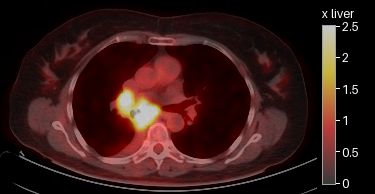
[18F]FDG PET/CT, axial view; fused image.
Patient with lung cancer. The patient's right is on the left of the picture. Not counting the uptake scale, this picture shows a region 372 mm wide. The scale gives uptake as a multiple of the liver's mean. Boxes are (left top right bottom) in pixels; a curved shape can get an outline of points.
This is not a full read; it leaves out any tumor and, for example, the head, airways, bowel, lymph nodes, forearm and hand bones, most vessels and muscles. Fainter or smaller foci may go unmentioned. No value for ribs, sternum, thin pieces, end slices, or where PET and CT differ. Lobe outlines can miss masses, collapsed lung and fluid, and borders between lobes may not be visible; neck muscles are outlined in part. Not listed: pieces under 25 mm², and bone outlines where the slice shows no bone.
Thoracic level.
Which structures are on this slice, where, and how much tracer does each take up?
The left lower lobe is at (171 113 244 158), mean uptake 0.2 times the liver's. Right lower lobe at (110 123 141 154). Left upper lobe (166 45 250 120): mean uptake 0.2 times the liver's. Right upper lobe, (73 42 156 155), mean uptake 0.3 times the liver's. The aorta is at (135 67 157 88) and (166 113 184 132), mean uptake 0.8 times the liver's. Pulmonary artery (155 60 178 83) and (123 91 155 106) and (189 109 196 117): mean uptake 0.7 times the liver's. Left deep back muscles (162 159 186 173): mean uptake 0.4 times the liver's. Right deep back muscles at (130 159 155 172). The left scapula is at (225 133 260 163). Right scapula: (53 121 84 156). Sternum at (148 37 174 45). Vertebrae (parts of two levels): outline 156,123 166,129 167,147 181,162 167,155 148,156 134,162 148,148 148,130 and (154 158 162 165). The right ribs are at (101 39 118 49) and (69 77 76 93) and (68 105 72 120) and (75 130 87 150) and outline 144,143 146,144 144,151 128,162 110,163 103,160 104,158 120,159 132,156. Left ribs: (211 45 231 60) and (246 80 253 95) and (247 109 253 125) and (227 137 240 154) and (169 142 209 163).
Focal uptake in the chest, right of the midline, next to the right upper lobe and the pulmonary artery, at (117 89 160 130): peak above 2.5 times the liver's mean, the top of the scale.